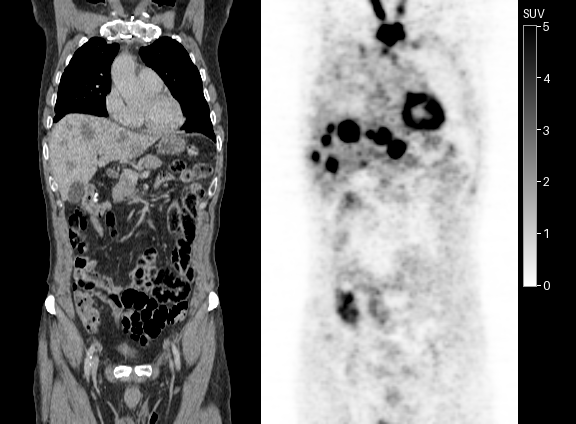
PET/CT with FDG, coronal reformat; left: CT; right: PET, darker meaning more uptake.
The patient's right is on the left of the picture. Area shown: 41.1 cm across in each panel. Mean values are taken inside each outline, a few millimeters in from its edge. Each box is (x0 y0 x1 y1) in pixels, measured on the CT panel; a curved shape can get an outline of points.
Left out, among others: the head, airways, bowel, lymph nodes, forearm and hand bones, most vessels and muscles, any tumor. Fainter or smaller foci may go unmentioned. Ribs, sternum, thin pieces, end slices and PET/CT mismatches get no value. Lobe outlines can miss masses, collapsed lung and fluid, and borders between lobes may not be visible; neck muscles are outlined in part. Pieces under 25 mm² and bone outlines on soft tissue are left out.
The plane lies in the middle of the trunk.
Bladder: (118 345 133 355). Gallbladder, (67 182 84 203), mean SUV 1.2, below the liver. The liver is at outline 66,114 89,114 97,118 105,118 113,122 116,127 108,127 101,132 93,117 84,117 76,123 68,121 62,128 63,132 58,137 59,145 62,148 70,145 72,133 78,141 84,144 97,143 101,135 115,146 124,146 122,153 113,154 114,158 118,156 126,156 127,158 125,160 122,158 109,160 106,164 105,160 99,160 92,177 86,183 73,181 67,189 65,200 62,200 58,182 52,175 49,162 50,159 54,165 58,163 59,154 55,149 51,149 49,153 48,144 52,129 and outline 131,131 133,133 138,133 139,135 150,135 151,137 157,138 155,142 151,143 146,149 147,143 140,138 132,136, mean SUV 2.0. Lower lobe of the right lung: (53 114 63 121). The middle lobe of the right lung is at (55 79 109 115), mean SUV 1.2, below the liver. The upper lobe of the left lung is at (139 38 214 138), mean SUV 0.7, well below the liver. Upper lobe of the right lung (60 38 118 82): mean SUV 1.3, below the liver. The pancreas is at (111 173 135 203) and (140 156 161 170), mean SUV 1.9, similar to the liver. The stomach with its contents is at (158 135 185 155), mean SUV 1.9, similar to the liver. The heart muscle is at outline 157,92 167,94 176,99 182,109 183,125 169,134 160,134 149,130 142,125 142,120 140,119 139,109 145,109 150,123 156,128 167,129 177,123 177,109 171,100 163,98 162,100 149,102 148,96, above the display maximum of SUV 5. The right atrium is at (105 86 132 125), mean SUV 1.9, similar to the liver. The left ventricle is at (139 98 177 128), mean SUV 4.7, well above the liver. Right ventricle, (130 109 142 128), mean SUV 1.9, similar to the liver. The aorta is at (111 54 142 102), mean SUV 1.6, below the liver. Left external iliac or femoral artery at (170 341 180 370). The right external iliac or femoral artery is at (84 343 94 378). Left femoral vein at (168 355 173 370). Right femoral vein at (90 353 98 376). Portal or splenic vein at (123 169 138 179) and (142 171 149 177) and (98 150 103 155). Pulmonary trunk, (137 68 161 93), mean SUV 1.6, below the liver. Left iliopsoas muscle (182 304 208 365): mean SUV 0.8. Right iliopsoas muscle (57 315 84 367): mean SUV 0.8. The left pubic bone near the pubic tubercle is at (134 364 151 376), mean SUV 1.5. Left iliac bone, (209 291 217 309), mean SUV 0.7. The right pubic bone near the pubic tubercle is at (113 366 130 376). Right iliac bone (45 295 54 312): mean SUV 0.5. Left clavicle: (143 13 146 16). Sternum at (107 19 149 40). Right ribs: (100 28 102 33) and (78 38 86 46) and (65 54 70 65) and (56 73 61 83) and (51 94 55 104) and (46 116 51 127) and (43 144 47 158) and (49 176 56 188). Left ribs: (154 26 160 37) and (172 36 180 42) and (189 53 194 63) and (200 69 204 80) and (203 88 208 100) and (210 111 214 123) and (217 137 220 149) and (209 178 216 192).
Focal uptake at the edge of the sternum, at (115 23 143 53): peak above the display maximum of SUV 5. There is a focus of increased uptake in the lower neck or upper chest, right of the midline, next to the sternum (peak above the display maximum of SUV 5), at (108 0 124 22). There is a focus of increased uptake in the lower neck, left of the midline (peak above the display maximum of SUV 5), at (135 0 142 14). There is a focus of increased uptake in the right lung field, in or next to the upper lobe of the right lung (SUV up to 3.3 here), at (100 47 102 52).
There is increased uptake outside the named organs at (78 293 94 318) (peak above the display maximum of SUV 5). Uptake is also increased at (104 129 144 158), (76 120 98 142), (64 156 77 173), (60 124 73 145) and (51 152 57 162) (highest among them: peak above the display maximum of SUV 5).